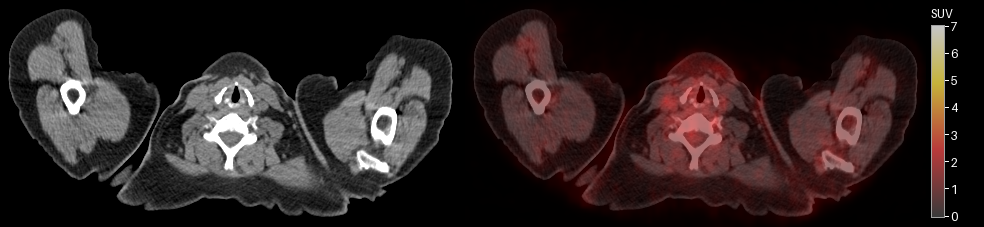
[18F]FDG PET/CT, axial view; CT on the left, PET fused with CT on the right.
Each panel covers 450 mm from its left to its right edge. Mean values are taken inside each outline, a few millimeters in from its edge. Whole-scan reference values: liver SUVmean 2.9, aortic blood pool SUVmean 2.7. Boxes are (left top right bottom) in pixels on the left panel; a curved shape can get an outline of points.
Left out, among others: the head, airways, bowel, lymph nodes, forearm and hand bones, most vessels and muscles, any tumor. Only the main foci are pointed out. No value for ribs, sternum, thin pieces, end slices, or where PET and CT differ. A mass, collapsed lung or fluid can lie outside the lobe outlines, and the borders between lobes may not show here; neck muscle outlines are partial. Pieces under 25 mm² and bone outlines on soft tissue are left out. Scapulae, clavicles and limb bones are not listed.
Lower neck.
Left deep back muscles (part) (236 148 260 170): SUVmean 1.1. Right deep back muscles (part), (198 145 220 166), SUVmean 1.1. Cervical vertebra, outline 229,114 235,114 244,122 257,117 254,122 257,129 249,122 246,125 246,133 255,136 255,141 239,147 232,156 231,167 226,167 227,154 218,142 207,139 204,134 211,133 216,126 209,117 218,120, SUVmean 1.5.